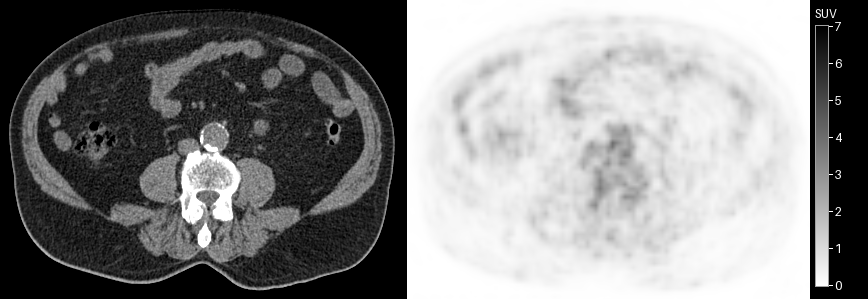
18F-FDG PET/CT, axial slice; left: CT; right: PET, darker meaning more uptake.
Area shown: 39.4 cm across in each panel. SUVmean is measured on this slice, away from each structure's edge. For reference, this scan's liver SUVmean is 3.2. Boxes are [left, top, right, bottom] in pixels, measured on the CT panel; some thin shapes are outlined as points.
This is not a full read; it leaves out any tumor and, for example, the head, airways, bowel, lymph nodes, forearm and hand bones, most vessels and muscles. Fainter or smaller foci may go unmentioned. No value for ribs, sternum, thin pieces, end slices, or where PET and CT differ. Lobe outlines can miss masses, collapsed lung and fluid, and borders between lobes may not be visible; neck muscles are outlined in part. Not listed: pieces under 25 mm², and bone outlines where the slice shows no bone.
Abdomen.
The aorta is at [201, 122, 228, 149], SUVmean 2.6, below the liver. The inferior vena cava is at [178, 139, 197, 153], SUVmean 2.3, below the liver. Left deep back muscles, [213, 216, 268, 260], SUVmean 1.0. Right deep back muscles, [141, 213, 195, 257], SUVmean 0.9. Left psoas [238, 159, 272, 204]: SUVmean 1.0. Right psoas, [144, 156, 177, 200], SUVmean 0.9. Vertebrae (parts of two levels) [175, 154, 238, 220] and [189, 207, 201, 223] and [213, 208, 225, 220] and [198, 225, 211, 246]: SUVmean 2.2.